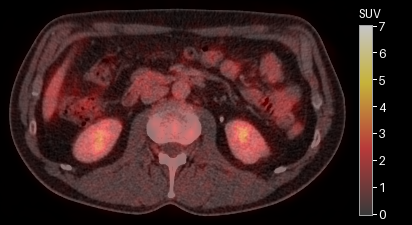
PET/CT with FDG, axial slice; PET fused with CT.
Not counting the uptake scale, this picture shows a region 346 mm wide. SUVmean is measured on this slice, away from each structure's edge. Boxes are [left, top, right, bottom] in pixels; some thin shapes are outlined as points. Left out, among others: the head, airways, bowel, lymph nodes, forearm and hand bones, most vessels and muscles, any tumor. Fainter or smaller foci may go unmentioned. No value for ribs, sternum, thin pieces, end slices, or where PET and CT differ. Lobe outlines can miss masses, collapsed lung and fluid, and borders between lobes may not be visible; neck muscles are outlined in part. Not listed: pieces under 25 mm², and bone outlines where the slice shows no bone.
The slice passes through the abdomen.
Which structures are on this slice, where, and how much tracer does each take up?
Structures:
Left kidney: [224, 119, 268, 163]; SUVmean about 2.3
Right kidney: [74, 118, 120, 162]; SUVmean about 2.3
Liver: outline 69,56 57,92 56,106 51,115 44,118 43,99 47,86; SUVmean about 1.8
Pancreas: [132, 69, 157, 82]
Aorta: [172, 81, 190, 98]; SUVmean about 1.4
Inferior vena cava: [141, 86, 166, 103]; SUVmean about 1.3
Left deep back muscles: [178, 163, 263, 203]; SUVmean about 0.6
Right deep back muscles: [81, 163, 166, 202]; SUVmean about 0.6
Left psoas: [203, 113, 216, 151]; SUVmean about 0.6
Right psoas: [127, 115, 145, 154]; SUVmean about 0.7
Vertebra: [147, 113, 200, 143] and outline 160,153 169,158 176,158 178,155 185,156 185,162 180,163 174,170 173,195 171,197 169,197 171,189 169,167 160,162; SUVmean about 1.5
Right ribs: [29, 119, 36, 132] and [61, 164, 69, 169]
Left ribs: [312, 129, 319, 146] and [275, 167, 285, 172]